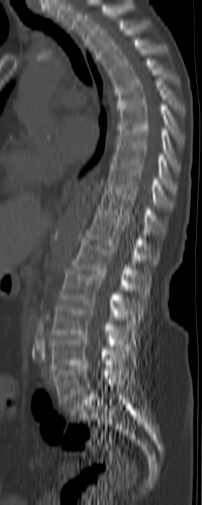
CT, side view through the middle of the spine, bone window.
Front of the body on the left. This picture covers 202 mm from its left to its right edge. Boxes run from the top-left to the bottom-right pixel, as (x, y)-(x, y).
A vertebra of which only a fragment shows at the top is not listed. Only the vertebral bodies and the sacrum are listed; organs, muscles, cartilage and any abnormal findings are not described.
The vertebral bodies shown are:
- C7: (48, 0)-(65, 14) (cut by the top edge)
- T1: (63, 8)-(80, 24)
- T2: (78, 20)-(95, 36)
- T3: (89, 33)-(110, 51)
- T4: (100, 49)-(125, 70)
- T5: (112, 65)-(136, 89)
- T6: (119, 85)-(144, 104)
- T7: (120, 105)-(147, 124)
- T8: (119, 125)-(147, 144)
- T9: (116, 149)-(145, 164)
- T10: (109, 165)-(140, 189)
- T11: (101, 195)-(133, 219)
- T12: (87, 215)-(121, 244)
- L1: (76, 244)-(111, 271)
- L2: (61, 270)-(100, 304)
- L3: (54, 305)-(91, 334)
- L4: (52, 340)-(85, 364)
- L5: (55, 365)-(88, 399)
- Sacrum and coccyx: (70, 390)-(162, 489)